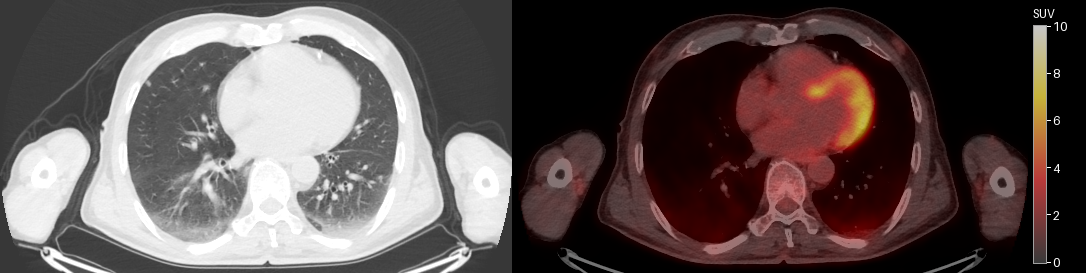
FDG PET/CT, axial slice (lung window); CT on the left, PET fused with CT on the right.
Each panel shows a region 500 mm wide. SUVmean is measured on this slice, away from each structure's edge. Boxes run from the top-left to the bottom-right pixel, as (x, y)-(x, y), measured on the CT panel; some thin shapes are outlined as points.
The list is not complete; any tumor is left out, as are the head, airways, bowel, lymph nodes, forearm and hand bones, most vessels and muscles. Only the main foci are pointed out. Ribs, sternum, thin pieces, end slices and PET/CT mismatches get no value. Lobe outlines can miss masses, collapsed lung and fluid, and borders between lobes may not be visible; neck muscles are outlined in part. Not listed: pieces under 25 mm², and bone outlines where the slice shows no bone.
The slice passes through the chest.
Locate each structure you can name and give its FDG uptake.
The left lower lobe is at (297, 148)-(393, 234), SUVmean 1.1. Right lower lobe, (132, 139)-(253, 241), SUVmean 1.2. Right middle lobe outline (231, 45) (259, 47) (228, 71) (217, 90) (217, 117) (230, 140) (216, 151) (204, 152) (183, 163) (164, 164) (152, 157) (143, 164) (142, 175) (132, 180) (127, 145) (143, 152) (153, 147) (154, 122) (164, 102) (216, 67): SUVmean 0.6. Left upper lobe outline (312, 35) (336, 39) (373, 62) (384, 75) (390, 85) (397, 116) (393, 161) (376, 152) (338, 147) (357, 125) (360, 87) (339, 61) (316, 47) (292, 41): SUVmean 0.5. Right upper lobe, outline (209, 42) (230, 46) (216, 66) (163, 102) (153, 122) (153, 146) (143, 151) (127, 144) (132, 107) (141, 85) (152, 71) (167, 59) and (143, 158)-(163, 174), SUVmean 0.4. Myocardium, outline (318, 66) (333, 66) (345, 71) (357, 95) (357, 111) (352, 124) (339, 139) (329, 143) (321, 142) (318, 137) (336, 128) (344, 117) (347, 96) (342, 84) (337, 78) (326, 75) (301, 92) (285, 88), SUVmean 5.3. Left atrium, (239, 112)-(316, 154), SUVmean 2.0. The right atrium is at (218, 74)-(252, 126), SUVmean 1.9. Left ventricle (279, 76)-(346, 134): SUVmean 3.1. Right ventricle, (257, 45)-(318, 85), SUVmean 2.0. Aorta, (292, 156)-(319, 183) and (254, 93)-(268, 109), SUVmean 2.0. Left deep back muscles, (277, 226)-(313, 250), SUVmean 0.9. Right deep back muscles (231, 226)-(268, 249): SUVmean 0.9. Left humerus (474, 166)-(497, 196): SUVmean 0.5. Right humerus (31, 158)-(56, 187): SUVmean 0.5. Sternum: (246, 26)-(277, 45). The vertebrae (parts of two levels) are at (237, 162)-(301, 235) and (269, 228)-(276, 246), SUVmean 1.9. Right ribs at (163, 47)-(174, 57) and (126, 84)-(138, 113) and (119, 144)-(126, 173) and (135, 203)-(160, 238) and (234, 223)-(237, 231) and outline (225, 234) (229, 234) (231, 237) (211, 250) (194, 252) (189, 249) (195, 245) (208, 244). Left ribs at (351, 40)-(374, 60) and (395, 93)-(404, 122) and (395, 144)-(403, 172) and (368, 190)-(393, 233) and (311, 235)-(348, 247).